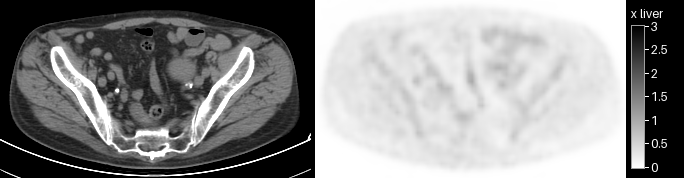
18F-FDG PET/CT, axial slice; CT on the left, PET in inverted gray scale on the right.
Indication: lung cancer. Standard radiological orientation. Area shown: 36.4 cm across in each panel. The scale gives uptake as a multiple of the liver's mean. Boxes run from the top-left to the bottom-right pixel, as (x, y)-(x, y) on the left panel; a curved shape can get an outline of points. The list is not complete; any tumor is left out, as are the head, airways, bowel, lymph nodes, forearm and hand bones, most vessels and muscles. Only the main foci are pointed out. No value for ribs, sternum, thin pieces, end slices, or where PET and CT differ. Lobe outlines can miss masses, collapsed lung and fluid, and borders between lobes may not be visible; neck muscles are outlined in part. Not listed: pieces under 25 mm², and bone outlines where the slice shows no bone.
The slice passes through the pelvis.
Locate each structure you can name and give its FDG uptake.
[{"structure": "left external iliac artery", "location": "(201, 68)-(208, 77)"}, {"structure": "right iliac artery", "location": "(98, 77)-(105, 86)"}, {"structure": "left external iliac vein", "location": "(194, 75)-(204, 87)"}, {"structure": "right iliac vein", "location": "(108, 72)-(113, 80)"}, {"structure": "right paraspinal muscles", "location": "(131, 154)-(139, 156)"}, {"structure": "left gluteus maximus", "location": "outline (265, 109) (272, 110) (271, 116) (253, 131) (229, 139) (205, 152) (196, 152) (198, 147) (226, 127)", "uptake": "about 0.3 x liver"}, {"structure": "right gluteus maximus", "location": "outline (34, 107) (76, 125) (101, 140) (113, 154) (100, 152) (45, 126) (35, 117) (32, 111)", "uptake": "about 0.3 x liver"}, {"structure": "left gluteus medius", "location": "outline (277, 52) (285, 57) (289, 68) (288, 85) (283, 96) (231, 121) (223, 122) (244, 94) (273, 73) (273, 61)", "uptake": "about 0.3 x liver"}, {"structure": "right gluteus medius", "location": "outline (26, 52) (31, 54) (37, 72) (82, 115) (81, 122) (33, 102) (24, 93) (19, 76)", "uptake": "about 0.3 x liver"}, {"structure": "left gluteus minimus", "location": "outline (270, 49) (275, 54) (267, 74) (231, 101) (232, 94) (255, 71) (262, 53)", "uptake": "about 0.3 x liver"}, {"structure": "right gluteus minimus", "location": "outline (36, 46) (43, 49) (50, 67) (70, 89) (75, 100) (68, 98) (40, 69) (35, 59)", "uptake": "about 0.3 x liver"}, {"structure": "left iliopsoas muscle", "location": "outline (252, 35) (257, 38) (257, 43) (242, 47) (223, 75) (213, 79) (209, 69) (209, 56) (224, 54)", "uptake": "about 0.3 x liver"}, {"structure": "right iliopsoas muscle", "location": "outline (51, 36) (61, 40) (80, 58) (91, 60) (95, 66) (94, 77) (89, 79) (83, 76) (70, 63) (62, 49) (50, 41)", "uptake": "about 0.3 x liver"}, {"structure": "left iliac bone", "location": "outline (245, 47) (253, 54) (250, 76) (229, 97) (204, 136) (194, 144) (193, 127) (199, 108) (213, 86) (232, 68)", "uptake": "about 0.5 x liver"}, {"structure": "right iliac bone", "location": "outline (54, 47) (61, 48) (73, 68) (94, 86) (106, 112) (107, 139) (99, 135) (75, 93) (55, 73) (51, 61) (51, 50)", "uptake": "about 0.5 x liver"}, {"structure": "sacrum", "location": "(107, 113)-(194, 158)", "uptake": "about 0.3 x liver"}]